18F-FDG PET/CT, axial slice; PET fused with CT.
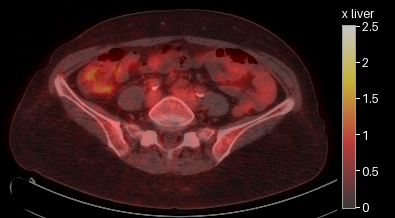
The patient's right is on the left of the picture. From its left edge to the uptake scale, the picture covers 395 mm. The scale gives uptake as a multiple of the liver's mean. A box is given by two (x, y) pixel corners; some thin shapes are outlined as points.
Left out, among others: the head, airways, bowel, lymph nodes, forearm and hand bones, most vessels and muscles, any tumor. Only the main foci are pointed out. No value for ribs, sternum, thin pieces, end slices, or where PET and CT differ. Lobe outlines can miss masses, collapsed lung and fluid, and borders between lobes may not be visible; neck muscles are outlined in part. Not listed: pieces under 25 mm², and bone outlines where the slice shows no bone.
Lower abdomen, at the iliac crests.
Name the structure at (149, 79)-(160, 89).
Right iliac artery.
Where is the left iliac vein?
At (174, 89)-(197, 108).
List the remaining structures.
Left paraspinal muscles: (175, 151)-(211, 173); about 0.3 x liver
Sacrum: outline (126, 124) (137, 126) (143, 132) (153, 132) (156, 142) (160, 146) (152, 141) (147, 142) (141, 136) (132, 136) (126, 129) and (175, 132)-(197, 149) and (198, 129)-(213, 138)
Vertebra: (149, 97)-(193, 126) and (186, 143)-(194, 146); about 0.8 x liver
Left iliacus muscle: (229, 118)-(247, 125)
Right gluteus medius: outline (64, 100) (77, 107) (100, 127) (104, 135) (103, 141) (66, 112) (62, 105); about 0.3 x liver
Right paraspinal muscles: (128, 146)-(165, 171); about 0.3 x liver
Right psoas muscle: (118, 87)-(143, 109); about 0.3 x liver
Right iliac bone: outline (57, 76) (62, 78) (85, 105) (118, 122) (127, 146) (123, 154) (118, 155) (109, 146) (105, 132) (93, 117) (59, 94) (54, 82); about 0.7 x liver
Left psoas muscle: (201, 92)-(226, 115); about 0.2 x liver
Left iliac artery: (195, 87)-(204, 96)
Left iliac bone: outline (288, 99) (293, 104) (287, 112) (244, 131) (233, 142) (228, 153) (221, 160) (217, 160) (212, 150) (220, 131) (258, 118); about 0.7 x liver
Right iliac vein: (145, 91)-(158, 105)
Left gluteus medius: outline (274, 118) (278, 118) (279, 122) (270, 132) (246, 145) (235, 147) (237, 140) (247, 131); about 0.2 x liver
Right iliacus muscle: (91, 104)-(109, 115)